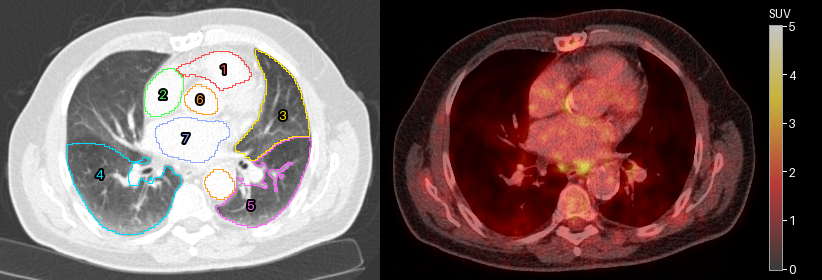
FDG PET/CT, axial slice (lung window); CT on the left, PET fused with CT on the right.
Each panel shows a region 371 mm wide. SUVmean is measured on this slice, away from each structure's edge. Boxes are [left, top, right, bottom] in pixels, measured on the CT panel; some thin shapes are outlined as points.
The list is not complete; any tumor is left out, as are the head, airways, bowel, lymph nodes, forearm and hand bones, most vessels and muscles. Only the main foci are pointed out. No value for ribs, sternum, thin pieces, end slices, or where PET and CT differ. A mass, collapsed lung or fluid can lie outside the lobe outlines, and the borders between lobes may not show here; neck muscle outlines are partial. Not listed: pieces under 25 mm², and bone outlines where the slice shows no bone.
Thoracic level.
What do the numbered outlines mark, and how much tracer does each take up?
1: right ventricle, SUVmean about 1.3
2: right atrium, SUVmean about 1.8
3: left upper lobe, SUVmean about 0.6
4: right lower lobe, SUVmean about 0.9
5: left lower lobe, SUVmean about 0.8
6: aorta, SUVmean about 1.6
7: left atrium, SUVmean about 1.8
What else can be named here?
Right middle lobe: [67, 51, 169, 160]; SUVmean about 0.7
Myocardium: [222, 80, 258, 116]; SUVmean about 1.9
Left deep back muscles: [199, 237, 237, 254]; SUVmean about 1.1
Right deep back muscles: [153, 238, 188, 257]; SUVmean about 0.9
Left scapula: [303, 154, 338, 210]
Right scapula: [42, 180, 74, 225]
Sternum: [169, 32, 202, 50]
Vertebrae (parts of two levels): [173, 185, 208, 220] and [172, 228, 214, 244] and [190, 248, 195, 254]; SUVmean about 2.1
Right ribs: [62, 74, 80, 113] and [59, 154, 71, 190] and [75, 205, 100, 236] and [141, 215, 174, 241]
Left ribs: [259, 44, 297, 74] and [310, 135, 317, 173] and [289, 189, 305, 216] and [251, 225, 277, 236]
Focal uptake in the chest, near the midline, next to the left atrium, at [194, 166, 205, 172]: peak SUV 3.6 in this picture.